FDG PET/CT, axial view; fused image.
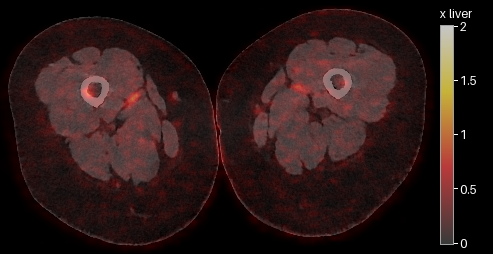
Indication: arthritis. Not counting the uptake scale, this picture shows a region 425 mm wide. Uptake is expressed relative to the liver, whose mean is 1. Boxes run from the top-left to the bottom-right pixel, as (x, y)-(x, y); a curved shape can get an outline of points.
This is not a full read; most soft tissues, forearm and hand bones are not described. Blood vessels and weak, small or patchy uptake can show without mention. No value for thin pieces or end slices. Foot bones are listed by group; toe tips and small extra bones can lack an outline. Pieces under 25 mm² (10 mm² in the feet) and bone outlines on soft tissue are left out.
Thighs.
| Structure | Location | Uptake |
|---|---|---|
| left femur | (323, 67)-(353, 98) | mean uptake 0.2 times the liver's |
| right femur | (80, 75)-(108, 106) | mean uptake 0.3 times the liver's |